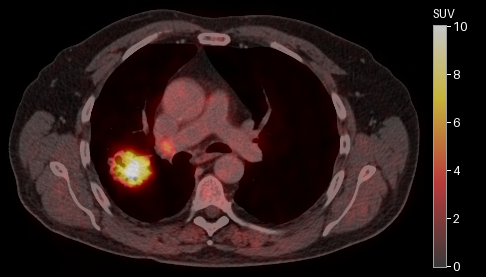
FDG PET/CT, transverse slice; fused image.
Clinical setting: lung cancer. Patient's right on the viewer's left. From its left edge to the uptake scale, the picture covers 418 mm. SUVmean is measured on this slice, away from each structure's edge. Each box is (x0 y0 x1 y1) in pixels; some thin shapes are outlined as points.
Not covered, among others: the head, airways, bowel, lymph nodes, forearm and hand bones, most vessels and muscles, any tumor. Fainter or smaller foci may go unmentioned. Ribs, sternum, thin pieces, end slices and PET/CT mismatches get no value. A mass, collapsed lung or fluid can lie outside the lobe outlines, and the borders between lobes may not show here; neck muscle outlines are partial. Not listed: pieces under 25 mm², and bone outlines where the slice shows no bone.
Thoracic level.
Structures:
- Left lower lobe: (235 163 324 222); SUVmean 0.4
- Right lower lobe: (113 161 194 220); SUVmean 0.5
- Left upper lobe: (207 47 338 186); SUVmean 0.4
- Right upper lobe: outline 175,44 195,47 195,51 166,79 163,91 151,106 154,112 147,119 144,143 123,140 110,147 107,173 118,189 127,192 111,197 102,185 90,154 94,104 108,78 133,53 145,46 and (141 156 172 192); SUVmean 0.5
- Aorta: (164 79 204 118) and (215 153 244 182); SUVmean 1.6
- Pulmonary artery: outline 216,90 226,95 230,122 257,144 260,150 257,160 242,157 215,132 208,132 197,142 172,151 161,148 165,138 204,114 208,98; SUVmean 1.4 away from the focus
- Left deep back muscles: (216 226 258 246); SUVmean 1.3
- Right deep back muscles: (167 226 204 245); SUVmean 1.3
- Left scapula: outline 367,165 374,167 374,172 360,183 350,207 324,234 326,227 336,220 350,203 360,171
- Right scapula: outline 52,162 58,162 64,166 74,196 83,207 92,213 98,228 73,199 67,181 52,171 50,167
- Sternum: (198 32 229 45)
- Vertebrae (parts of two levels): (194 177 225 208) and (196 217 204 222) and (194 218 228 234); SUVmean 1.9
- Right ribs: (122 35 155 60) and (82 96 93 122) and (81 141 89 166) and (91 184 110 214) and (189 207 195 218)
- Left ribs: (271 43 301 62) and (333 93 344 118) and (341 135 349 154) and (324 172 343 206) and (226 204 271 233)
A focus of increased uptake lies in the right lung field, in or next to the right upper lobe, at (112 148 153 187); peak above SUV 10, the top of the scale. There is a focus of increased uptake in the pulmonary artery (peak SUV 5.0 in this picture), at (163 142 171 152).